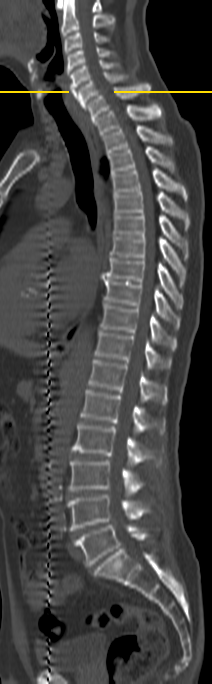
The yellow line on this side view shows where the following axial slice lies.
The line runs through the body of C6.
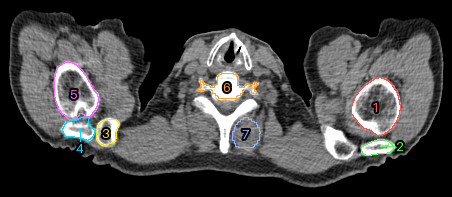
Axial CT, soft-tissue window.
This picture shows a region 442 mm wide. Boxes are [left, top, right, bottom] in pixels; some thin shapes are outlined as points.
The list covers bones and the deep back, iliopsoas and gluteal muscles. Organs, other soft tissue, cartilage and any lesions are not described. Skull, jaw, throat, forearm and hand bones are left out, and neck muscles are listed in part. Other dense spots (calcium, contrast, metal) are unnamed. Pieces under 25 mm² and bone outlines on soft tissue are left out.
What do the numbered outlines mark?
1: left humerus
2: left scapula
3: right clavicle
4: right scapula
5: right humerus
6: C6 vertebra
7: left deep back muscles (part)
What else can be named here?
Part of C7: outline 198,96 205,97 223,116 230,116 249,99 256,102 256,107 240,113 231,122 226,152 220,149 220,124 211,113 204,112 194,103
Left clavicle: [323, 127, 354, 158]
Right deep back muscles (part): [184, 114, 216, 144]